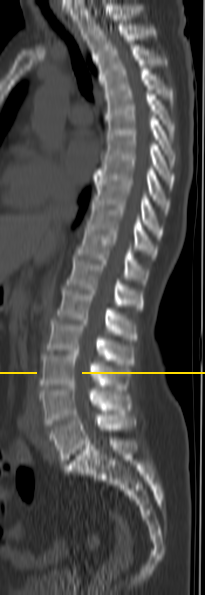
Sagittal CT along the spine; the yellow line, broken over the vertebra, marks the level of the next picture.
The slice is at L3.
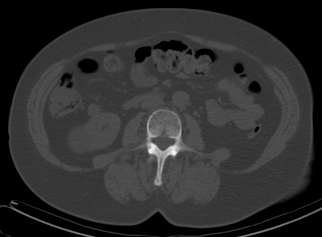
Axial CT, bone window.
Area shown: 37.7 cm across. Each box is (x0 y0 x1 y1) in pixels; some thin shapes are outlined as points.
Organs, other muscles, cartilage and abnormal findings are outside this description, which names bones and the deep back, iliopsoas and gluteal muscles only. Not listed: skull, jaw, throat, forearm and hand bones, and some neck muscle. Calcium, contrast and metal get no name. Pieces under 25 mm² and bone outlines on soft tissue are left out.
Labeled structures:
- L3 vertebra: outline 160,109 177,115 180,122 180,140 191,150 184,149 174,155 169,154 162,165 160,184 156,185 154,180 158,159 145,146 140,145 148,136 149,117
- Left deep back muscles: (166 157 216 201)
- Right deep back muscles: (106 156 154 198)
- Left psoas: (185 116 202 147)
- Right psoas: (123 115 141 144)